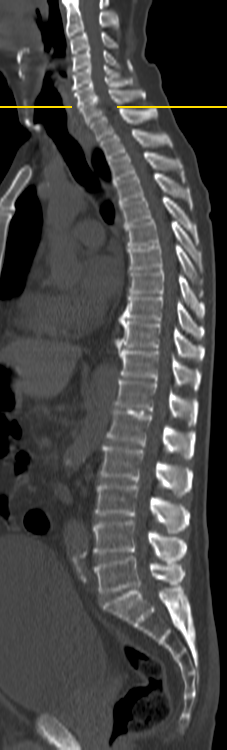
The yellow line on this side view shows where the following axial slice lies.
The line crosses the C7 vertebral body.
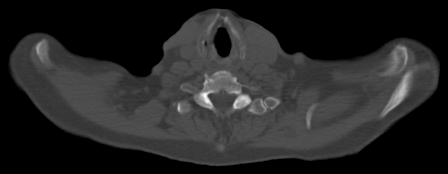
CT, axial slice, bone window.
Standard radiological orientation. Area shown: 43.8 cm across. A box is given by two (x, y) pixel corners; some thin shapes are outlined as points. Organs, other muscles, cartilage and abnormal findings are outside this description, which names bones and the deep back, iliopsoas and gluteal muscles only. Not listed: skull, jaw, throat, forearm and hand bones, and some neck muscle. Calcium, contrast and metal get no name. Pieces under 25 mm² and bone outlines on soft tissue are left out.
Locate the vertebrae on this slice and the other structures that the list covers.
Anatomy:
Part of C6: (213, 70)-(229, 74)
C7: (181, 73)-(258, 112)
Part of T1: (248, 98)-(266, 114) and (177, 101)-(189, 112)
Left rib 1: (264, 97)-(280, 108)
Left clavicle: (385, 47)-(407, 73)
Right clavicle: (36, 41)-(46, 61)
Left scapula: outline (408, 71) (411, 71) (411, 77) (406, 94) (397, 104) (383, 113)
Left paraspinal muscles (part): (231, 115)-(263, 142)
Right paraspinal muscles (part): (181, 112)-(215, 139)